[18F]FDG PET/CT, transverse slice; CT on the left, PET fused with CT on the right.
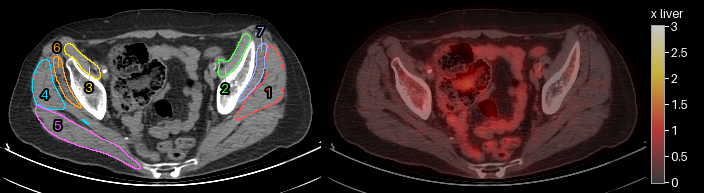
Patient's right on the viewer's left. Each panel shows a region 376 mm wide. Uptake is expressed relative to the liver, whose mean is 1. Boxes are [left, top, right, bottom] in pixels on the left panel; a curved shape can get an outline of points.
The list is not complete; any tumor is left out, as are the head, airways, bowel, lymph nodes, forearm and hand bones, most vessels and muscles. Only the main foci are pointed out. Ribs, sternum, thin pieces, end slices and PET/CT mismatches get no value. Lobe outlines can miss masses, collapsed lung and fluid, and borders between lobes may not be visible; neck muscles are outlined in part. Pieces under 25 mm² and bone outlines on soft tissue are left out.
The slice passes through the pelvis.
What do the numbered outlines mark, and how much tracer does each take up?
1: left gluteus medius, about 0.2 x liver
2: left iliopsoas muscle, about 0.2 x liver
3: right iliopsoas muscle, about 0.3 x liver
4: right gluteus medius, about 0.2 x liver
5: right gluteus maximus, about 0.2 x liver
6: right gluteus minimus
7: left gluteus minimus
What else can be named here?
Left external iliac artery: [209, 63, 215, 70]
Right external iliac artery: [101, 65, 105, 71]
Left external iliac vein: [207, 70, 215, 79]
Right external iliac vein: [102, 72, 108, 79]
Left gluteus maximus: outline 274,107 281,110 281,116 266,134 219,159 206,160 206,155 246,120; about 0.2 x liver
Left iliac bone: [217, 42, 254, 113]; about 0.3 x liver
Right iliac bone: [66, 58, 105, 118]; about 0.6 x liver
Sacrum: [142, 159, 196, 176]